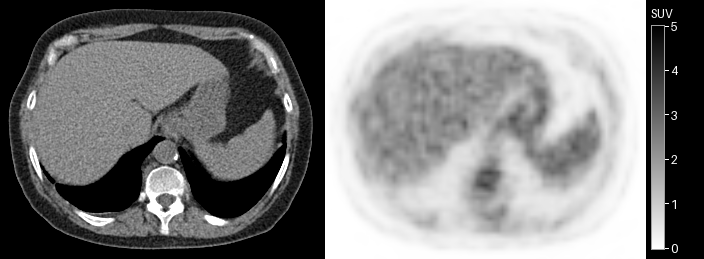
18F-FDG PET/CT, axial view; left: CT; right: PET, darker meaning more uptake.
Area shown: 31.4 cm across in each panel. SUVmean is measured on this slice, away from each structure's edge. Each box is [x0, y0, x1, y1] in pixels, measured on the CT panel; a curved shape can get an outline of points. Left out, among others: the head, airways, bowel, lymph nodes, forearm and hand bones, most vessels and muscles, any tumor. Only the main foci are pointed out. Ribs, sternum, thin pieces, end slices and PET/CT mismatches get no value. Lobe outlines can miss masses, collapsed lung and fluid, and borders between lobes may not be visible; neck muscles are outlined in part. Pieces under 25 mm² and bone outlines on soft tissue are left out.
Lower chest and upper abdomen.
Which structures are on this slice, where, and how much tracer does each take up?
The liver is at [33, 41, 226, 185], SUVmean about 2.1. The left lower lobe is at outline 284,144 282,162 268,188 248,210 234,216 210,213 195,197 180,153 206,180 236,183 262,171 278,156, SUVmean about 0.6, well below the liver. Right lower lobe outline 153,138 159,139 139,161 139,193 126,207 87,211 76,207 56,190 56,184 86,188 106,180 127,155: SUVmean about 0.6, well below the liver. Spleen [195, 109, 274, 180]: SUVmean about 2.5, above the liver. Stomach, [164, 77, 229, 143], SUVmean about 2.4, similar to the liver. Aorta [152, 140, 177, 163]: SUVmean about 1.6, below the liver. Inferior vena cava at [126, 127, 137, 137]. Left deep back muscles, [170, 212, 216, 236], SUVmean about 1.2. Right deep back muscles, [113, 212, 159, 234], SUVmean about 0.8. Vertebrae (parts of two levels), [146, 166, 183, 208] and [149, 208, 182, 234], SUVmean about 3.1. Right ribs: [27, 91, 34, 108] and [29, 146, 40, 177] and [140, 192, 146, 200] and [76, 211, 110, 225]. The left ribs are at [284, 94, 291, 110] and [274, 154, 288, 188] and [206, 216, 226, 225].